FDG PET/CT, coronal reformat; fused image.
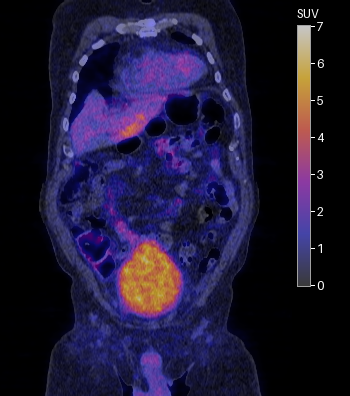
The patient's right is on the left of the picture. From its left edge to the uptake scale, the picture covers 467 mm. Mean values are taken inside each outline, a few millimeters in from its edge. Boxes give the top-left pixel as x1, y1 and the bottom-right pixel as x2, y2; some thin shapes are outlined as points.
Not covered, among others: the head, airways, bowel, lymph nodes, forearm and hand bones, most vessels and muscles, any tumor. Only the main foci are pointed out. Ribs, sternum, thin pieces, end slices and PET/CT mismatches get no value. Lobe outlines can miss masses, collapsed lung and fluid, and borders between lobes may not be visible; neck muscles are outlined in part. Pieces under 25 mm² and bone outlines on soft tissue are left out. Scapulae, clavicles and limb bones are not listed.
The plane lies in the front part of the trunk.
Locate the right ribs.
At x1=92 y1=41 x2=104 y2=48 and x1=80 y1=56 x2=86 y2=65 and x1=72 y1=71 x2=78 y2=82 and x1=70 y1=94 x2=75 y2=102 and x1=63 y1=118 x2=67 y2=130 and x1=63 y1=145 x2=72 y2=155.
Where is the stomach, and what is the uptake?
At x1=145 y1=94 x2=200 y2=136 and x1=115 y1=133 x2=143 y2=153; SUVmean 0.4; within 1 cm of its outline or inside it: peak SUV 4.7 in this picture.
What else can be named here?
Myocardium: x1=171 y1=54 x2=205 y2=82
Right lower lobe: x1=70 y1=113 x2=76 y2=119
Left upper lobe: x1=173 y1=34 x2=193 y2=42
Left ribs: x1=192 y1=34 x2=201 y2=44 and x1=206 y1=53 x2=212 y2=63 and x1=214 y1=71 x2=219 y2=82 and x1=223 y1=90 x2=229 y2=100 and x1=234 y1=113 x2=238 y2=127
Right ventricle: x1=128 y1=49 x2=191 y2=95; SUVmean 1.8, similar to the liver
Left ventricle: x1=185 y1=64 x2=199 y2=76
Right middle lobe: x1=71 y1=58 x2=112 y2=113; SUVmean 0.4, well below the liver
Right upper lobe: x1=87 y1=45 x2=116 y2=63
Sternum: x1=136 y1=19 x2=160 y2=37
Liver: x1=70 y1=92 x2=165 y2=153; SUVmean 2.1 away from the focus
There is a focus of increased uptake in the liver (peak SUV 4.9 in this picture), at x1=126 y1=124 x2=135 y2=130.
There is also increased uptake at x1=120 y1=244 x2=178 y2=311 (peak SUV 6.3 in this picture).